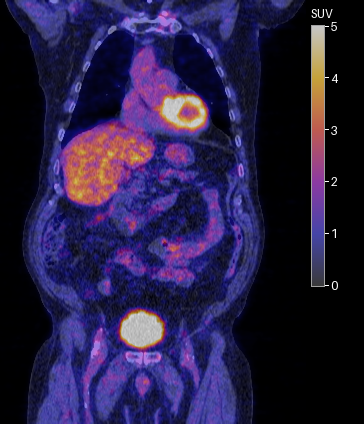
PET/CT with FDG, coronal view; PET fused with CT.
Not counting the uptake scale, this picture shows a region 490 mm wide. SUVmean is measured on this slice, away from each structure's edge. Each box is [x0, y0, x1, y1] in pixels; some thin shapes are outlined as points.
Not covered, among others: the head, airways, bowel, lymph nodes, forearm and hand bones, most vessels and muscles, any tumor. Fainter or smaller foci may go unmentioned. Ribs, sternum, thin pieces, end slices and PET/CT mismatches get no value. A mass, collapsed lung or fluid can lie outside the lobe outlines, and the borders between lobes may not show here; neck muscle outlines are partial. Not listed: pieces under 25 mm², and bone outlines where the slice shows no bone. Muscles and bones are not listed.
The plane lies in the middle of the trunk.
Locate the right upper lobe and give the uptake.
At [88, 32, 132, 78]; SUVmean about 0.4.
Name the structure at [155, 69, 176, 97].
Main pulmonary artery, SUVmean about 1.6.
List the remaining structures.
Right external iliac or femoral artery: [91, 328, 101, 357]
Right atrium: [119, 88, 148, 130]; SUVmean about 1.7
Right lower lobe: outline 111,111 114,112 110,117 86,130 81,130 62,145 65,133 70,126 75,126 93,116 110,113; SUVmean about 0.6
Stomach: [163, 143, 193, 168]; SUVmean about 1.8
Right femoral vein: [95, 341, 106, 361]; SUVmean about 1.6
Urinary bladder: [120, 315, 160, 348]; peak over SUV 5, where the scale ends
Left upper lobe: [173, 36, 228, 134]; SUVmean about 0.3
Liver: [61, 126, 154, 205]; SUVmean about 2.9
Aorta: [130, 49, 160, 106]; SUVmean about 1.9
Pancreas: [126, 178, 144, 211] and [159, 167, 195, 179]; SUVmean about 1.4
Left ventricle: [173, 101, 203, 132]; SUVmean about 3.6
Myocardium: [159, 92, 209, 138]; SUVmean about 3.3
Left femoral vein: [180, 347, 186, 359]
Right ventricle: [147, 109, 167, 134]; SUVmean about 1.3
Portal and splenic vein: [159, 180, 170, 185] and [135, 171, 143, 177] and [116, 159, 123, 164]
Right middle lobe: [70, 71, 125, 125]; SUVmean about 0.3
Left femoral artery: [186, 340, 193, 359]